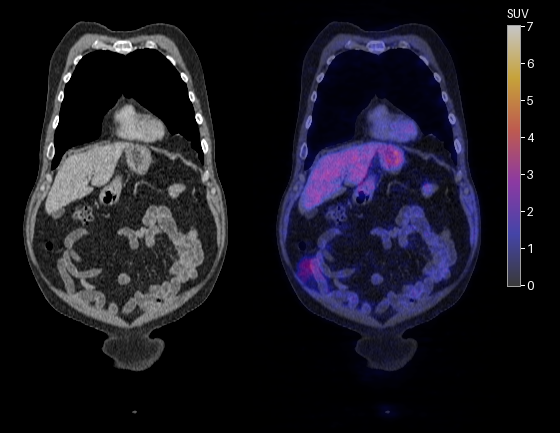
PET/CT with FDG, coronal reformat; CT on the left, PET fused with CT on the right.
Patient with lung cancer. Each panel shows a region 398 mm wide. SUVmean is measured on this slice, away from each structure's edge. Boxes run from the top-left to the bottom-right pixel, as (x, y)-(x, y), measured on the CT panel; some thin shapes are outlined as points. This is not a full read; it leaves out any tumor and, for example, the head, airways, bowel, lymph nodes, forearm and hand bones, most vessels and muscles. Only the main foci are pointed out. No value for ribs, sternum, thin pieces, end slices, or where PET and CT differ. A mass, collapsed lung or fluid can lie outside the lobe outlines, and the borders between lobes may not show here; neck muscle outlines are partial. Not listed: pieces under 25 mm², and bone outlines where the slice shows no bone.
The plane lies in the front part of the trunk.
Anatomy and uptake:
Gallbladder: (52, 208)-(63, 216)
Liver: (45, 142)-(131, 213); SUVmean about 2.2
Left lower lobe: (192, 139)-(200, 151)
Right lower lobe: (52, 152)-(62, 168)
Right middle lobe: (55, 101)-(115, 155); SUVmean about 0.2
Left upper lobe: (124, 51)-(197, 140) and (200, 152)-(202, 160); SUVmean about 0.2
Right upper lobe: (62, 52)-(123, 104); SUVmean about 0.2
Stomach: (125, 144)-(150, 173) and (99, 174)-(121, 203); SUVmean about 2.1
Myocardium: (143, 114)-(166, 140)
Left ventricle: (151, 124)-(159, 134)
Right ventricle: (114, 103)-(150, 141); SUVmean about 1.0
Portal and splenic vein: (85, 176)-(89, 181)
Sternum: (114, 41)-(130, 51)
Right ribs: (74, 56)-(81, 65) and (64, 73)-(70, 81) and (59, 92)-(63, 100) and (52, 116)-(58, 128) and (47, 142)-(54, 156)
Left ribs: (165, 56)-(174, 65) and (181, 73)-(186, 81) and (188, 92)-(192, 102) and (195, 114)-(201, 125) and (200, 139)-(206, 153)